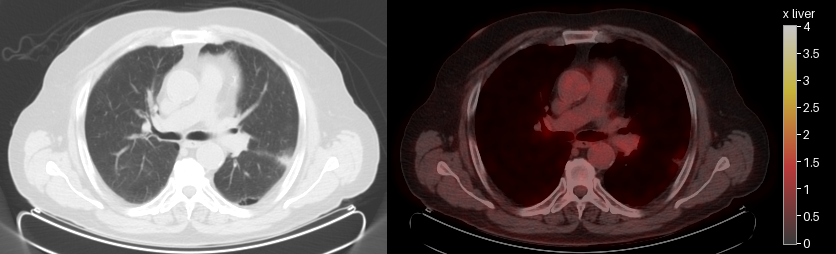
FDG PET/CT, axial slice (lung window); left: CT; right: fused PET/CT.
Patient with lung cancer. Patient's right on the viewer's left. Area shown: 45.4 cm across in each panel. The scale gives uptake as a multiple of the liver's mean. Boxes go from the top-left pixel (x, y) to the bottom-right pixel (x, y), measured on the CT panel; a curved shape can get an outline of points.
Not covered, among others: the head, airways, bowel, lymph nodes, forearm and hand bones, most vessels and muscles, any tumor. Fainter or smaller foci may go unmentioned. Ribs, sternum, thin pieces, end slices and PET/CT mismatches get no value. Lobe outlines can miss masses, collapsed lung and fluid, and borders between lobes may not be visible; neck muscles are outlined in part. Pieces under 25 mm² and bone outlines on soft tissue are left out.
The slice passes through the chest.
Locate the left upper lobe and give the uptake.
At (200, 40) to (298, 163); mean uptake 0.2 times the liver's.
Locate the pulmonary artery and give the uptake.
Outline (207, 69) (216, 71) (221, 78) (214, 99) (214, 109) (228, 130) (242, 139) (238, 147) (223, 145) (201, 120) (177, 129) (161, 125) (195, 98) (202, 74); mean uptake 0.7 times the liver's.
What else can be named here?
Right deep back muscles: (156, 205) to (185, 224); mean uptake 0.3 times the liver's
Right ribs: (76, 82) to (89, 117) and outline (79, 141) (85, 147) (97, 189) (85, 170) (81, 159) and outline (171, 179) (174, 188) (157, 212) (127, 214) (128, 209) (141, 207) (155, 199)
Sternum: (172, 30) to (206, 43)
Vertebrae (parts of two levels): (180, 160) to (202, 178) and outline (179, 165) (181, 179) (196, 180) (198, 173) (200, 189) (215, 205) (216, 210) (210, 209) (199, 200) (182, 199) (161, 211) (161, 207) (176, 192) (175, 172) and (186, 201) to (193, 215)
Right scapula: outline (48, 162) (56, 165) (75, 190) (89, 199) (99, 202) (102, 206) (97, 206) (78, 194) (63, 176) (49, 173) (46, 170)
Right lower lobe: (112, 142) to (179, 204); mean uptake 0.3 times the liver's
Left ribs: outline (286, 65) (291, 69) (300, 89) (304, 105) (304, 121) (300, 115) (295, 89) and outline (298, 156) (301, 157) (299, 169) (288, 189) (276, 200) and outline (205, 179) (228, 203) (247, 211) (246, 215) (238, 216) (221, 212) (204, 190)
Right upper lobe: (85, 45) to (182, 188); mean uptake 0.2 times the liver's
Left scapula: outline (331, 157) (337, 160) (337, 166) (326, 170) (305, 194) (285, 206) (286, 201) (305, 192) (318, 179) (325, 164)
Left lower lobe: (214, 150) to (286, 205); mean uptake 0.3 times the liver's
Left deep back muscles: (194, 205) to (224, 224); mean uptake 0.3 times the liver's
Aorta: (167, 69) to (198, 99) and (196, 141) to (223, 169); mean uptake 0.8 times the liver's